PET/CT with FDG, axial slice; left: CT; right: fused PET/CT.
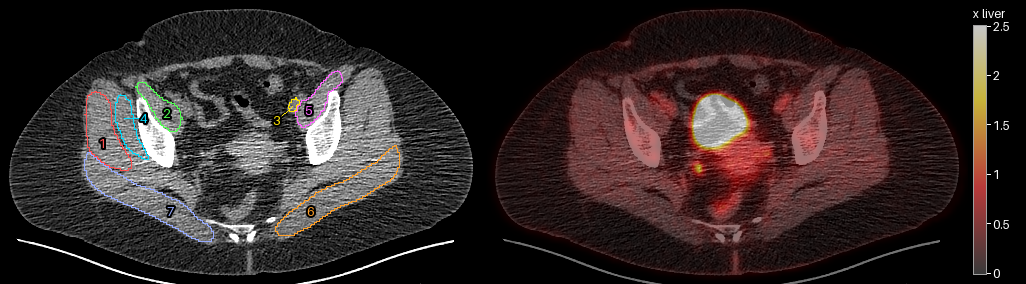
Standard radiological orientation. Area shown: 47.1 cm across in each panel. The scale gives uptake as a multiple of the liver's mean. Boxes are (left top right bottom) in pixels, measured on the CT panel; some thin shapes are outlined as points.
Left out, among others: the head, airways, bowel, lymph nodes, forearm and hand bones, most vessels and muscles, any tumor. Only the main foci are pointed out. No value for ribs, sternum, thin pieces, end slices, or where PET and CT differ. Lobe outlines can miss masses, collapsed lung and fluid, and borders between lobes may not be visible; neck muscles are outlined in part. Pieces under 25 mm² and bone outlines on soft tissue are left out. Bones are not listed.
Pelvis.
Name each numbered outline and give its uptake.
1: right gluteus medius, mean uptake 0.3 times the liver's
2: right iliopsoas, mean uptake 0.3 times the liver's
3: left external iliac vein
4: right gluteus minimus, mean uptake 0.3 times the liver's
5: left iliopsoas, mean uptake 0.3 times the liver's
6: left gluteus maximus, mean uptake 0.3 times the liver's
7: right gluteus maximus, mean uptake 0.3 times the liver's
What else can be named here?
Left external iliac artery: (298 92 305 101)
Right external iliac artery: (174 97 180 104)
Right external iliac vein: (180 102 193 116)
Left gluteus medius: (334 80 394 176); mean uptake 0.3 times the liver's
Left gluteus minimus: (337 88 360 158); mean uptake 0.3 times the liver's
Further areas of uptake in the abdomen or pelvis: (207 95 260 147); peak over 2.5 x liver, where the scale ends.